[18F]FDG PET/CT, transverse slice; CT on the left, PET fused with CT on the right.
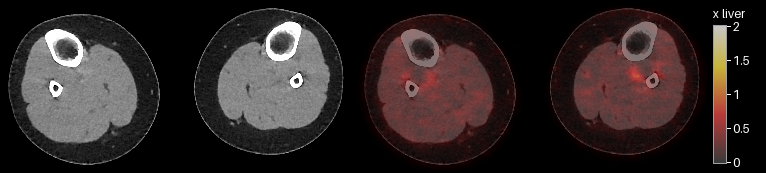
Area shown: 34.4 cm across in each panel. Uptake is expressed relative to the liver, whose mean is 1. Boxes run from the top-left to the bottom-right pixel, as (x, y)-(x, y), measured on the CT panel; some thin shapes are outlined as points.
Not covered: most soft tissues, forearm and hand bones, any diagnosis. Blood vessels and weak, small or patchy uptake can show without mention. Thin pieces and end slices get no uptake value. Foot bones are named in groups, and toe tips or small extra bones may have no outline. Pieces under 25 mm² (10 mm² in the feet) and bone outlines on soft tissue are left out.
Lower legs.
Left fibula at (290, 72)-(301, 87). The right fibula is at (49, 80)-(62, 96). The left tibia is at (266, 22)-(301, 61), mean uptake 0.1 times the liver's. The right tibia is at (44, 28)-(83, 67), mean uptake 0.1 times the liver's.